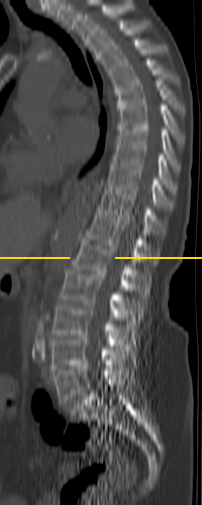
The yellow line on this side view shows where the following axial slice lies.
Level: L1.
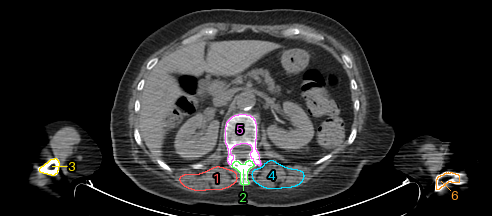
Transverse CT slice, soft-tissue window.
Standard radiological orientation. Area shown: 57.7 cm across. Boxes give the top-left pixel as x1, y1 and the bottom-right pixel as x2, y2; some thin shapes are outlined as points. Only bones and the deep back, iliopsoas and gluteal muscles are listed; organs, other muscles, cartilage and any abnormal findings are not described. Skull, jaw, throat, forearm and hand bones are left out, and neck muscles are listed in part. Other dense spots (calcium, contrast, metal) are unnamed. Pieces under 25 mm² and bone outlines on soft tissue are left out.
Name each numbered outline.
1: right deep back muscles
2: T12 vertebra
3: right humerus
4: left deep back muscles
5: L1 vertebra
6: left humerus
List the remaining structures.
Left 7th rib: x1=343 y1=56 x2=351 y2=67
Left 8th rib: x1=351 y1=80 x2=356 y2=88
Left 9th rib: x1=355 y1=100 x2=358 y2=108
Left 10th rib: x1=349 y1=129 x2=356 y2=142
Left 11th rib: x1=317 y1=155 x2=330 y2=163
Right 7th rib: x1=147 y1=58 x2=156 y2=68
Right 8th rib: x1=138 y1=80 x2=143 y2=89
Right 9th rib: x1=135 y1=101 x2=138 y2=110
Right 10th rib: x1=134 y1=129 x2=139 y2=143
Right 11th rib: x1=158 y1=160 x2=169 y2=169
Right 12th rib: x1=192 y1=165 x2=201 y2=168
Left psoas: x1=262 y1=132 x2=267 y2=144